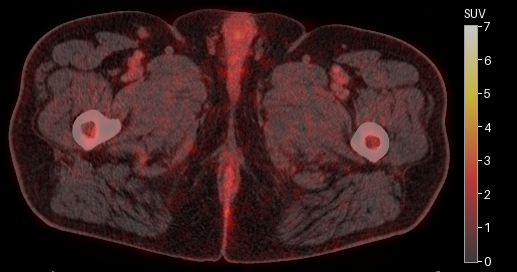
FDG PET/CT, axial view; PET fused with CT.
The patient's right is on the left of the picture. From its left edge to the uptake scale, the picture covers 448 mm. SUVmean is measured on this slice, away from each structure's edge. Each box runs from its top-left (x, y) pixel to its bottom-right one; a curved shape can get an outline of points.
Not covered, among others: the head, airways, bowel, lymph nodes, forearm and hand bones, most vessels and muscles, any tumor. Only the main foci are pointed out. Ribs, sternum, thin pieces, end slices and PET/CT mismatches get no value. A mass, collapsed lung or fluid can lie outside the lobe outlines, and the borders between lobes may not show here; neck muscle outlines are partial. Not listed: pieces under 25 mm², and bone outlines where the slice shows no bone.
Upper thighs.
Left gluteus maximus, (291, 173) to (394, 234), SUVmean 0.4. The right gluteus maximus is at (57, 161) to (163, 231), SUVmean 0.4. Left femur (350, 122) to (388, 161): SUVmean 1.3. Right femur (73, 110) to (121, 149): SUVmean 1.3.